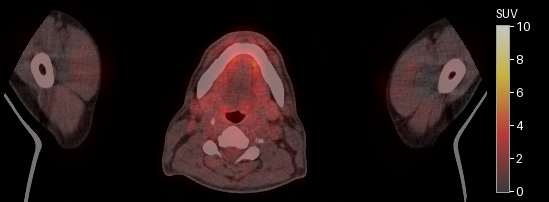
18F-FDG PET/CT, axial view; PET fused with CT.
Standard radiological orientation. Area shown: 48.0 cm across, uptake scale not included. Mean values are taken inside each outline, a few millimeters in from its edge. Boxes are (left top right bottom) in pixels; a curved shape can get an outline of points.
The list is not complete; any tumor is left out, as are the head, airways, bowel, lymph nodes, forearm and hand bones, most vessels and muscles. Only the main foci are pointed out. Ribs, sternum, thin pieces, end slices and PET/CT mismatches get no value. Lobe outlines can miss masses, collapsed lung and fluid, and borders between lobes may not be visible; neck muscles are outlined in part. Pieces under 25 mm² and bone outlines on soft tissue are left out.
Level of the middle cervical spine.
| Structure | Location | Uptake |
|---|---|---|
| left humerus | (437 59 464 93) | SUVmean about 1.0 |
| right humerus | (31 53 53 88) | SUVmean about 0.8 |
| cervical vertebrae (parts of two levels) | (222 126 247 147) and (219 138 224 145) and (203 141 215 148) and (203 148 218 154) and (237 148 258 160) | - |
There is a focus of increased uptake at the level of the middle of the neck, over 4 cm in front of the spine, near the midline (peak SUV 5.1 in this picture), at (220 53 260 82). A focus of increased uptake lies at the level of the middle of the neck, left of the midline, in front of the spine, at (241 104 250 114); peak SUV 3.4 in this picture. A focus of increased uptake lies at the level of the middle of the neck, near the midline, in front of the spine, at (220 107 230 118); peak SUV 3.4 in this picture.